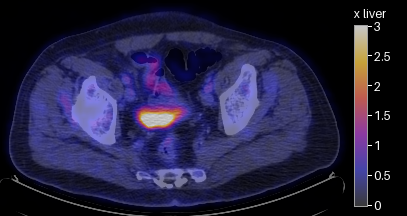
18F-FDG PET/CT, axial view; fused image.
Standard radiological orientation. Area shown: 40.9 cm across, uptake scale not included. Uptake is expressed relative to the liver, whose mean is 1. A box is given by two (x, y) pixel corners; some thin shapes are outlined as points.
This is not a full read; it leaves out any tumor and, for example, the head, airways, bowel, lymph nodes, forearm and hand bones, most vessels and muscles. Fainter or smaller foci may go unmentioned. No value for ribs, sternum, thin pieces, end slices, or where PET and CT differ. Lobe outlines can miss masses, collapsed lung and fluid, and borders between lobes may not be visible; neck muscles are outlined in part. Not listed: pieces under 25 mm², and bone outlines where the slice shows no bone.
The slice passes through the pelvis.
| Structure | Location | Uptake |
|---|---|---|
| urinary bladder | (140, 114)-(143, 119) | - |
| left external iliac artery | (204, 85)-(210, 92) | - |
| right external iliac artery | (122, 76)-(129, 84) | - |
| left external iliac vein | (201, 92)-(212, 105) | - |
| right external iliac vein | (124, 88)-(134, 101) | - |
| left gluteus maximus | outline (301, 122) (305, 124) (303, 143) (293, 153) (248, 170) (224, 183) (215, 185) (209, 181) (212, 171) (232, 154) | mean uptake 0.3 times the liver's |
| right gluteus maximus | (30, 128)-(135, 187) | mean uptake 0.4 times the liver's |
| left gluteus medius | (250, 71)-(305, 137) | mean uptake 0.3 times the liver's |
| right gluteus medius | (30, 79)-(64, 135) | mean uptake 0.4 times the liver's |
| left gluteus minimus | (251, 69)-(277, 127) | mean uptake 0.5 times the liver's |
| right gluteus minimus | outline (64, 81) (69, 87) (72, 116) (84, 134) (77, 132) (64, 116) (59, 101) (60, 87) | mean uptake 0.8 times the liver's |
| left iliopsoas | (213, 52)-(263, 92) | mean uptake 0.3 times the liver's |
| right iliopsoas | (73, 60)-(121, 97) | mean uptake 0.4 times the liver's |
| left ilium | (220, 65)-(257, 134) | mean uptake 0.5 times the liver's |
| right ilium and acetabulum | (72, 76)-(116, 144) | mean uptake 0.6 times the liver's |
| sacrum | (136, 169)-(205, 187) | mean uptake 0.3 times the liver's |
On PET there is increased uptake at (139, 111)-(177, 127), in or next to the urinary bladder (peak over 3 x liver, where the scale ends).